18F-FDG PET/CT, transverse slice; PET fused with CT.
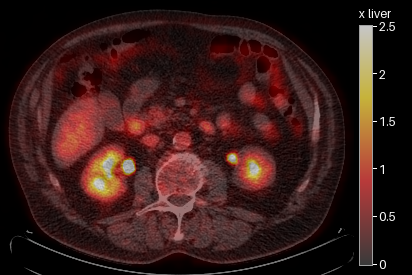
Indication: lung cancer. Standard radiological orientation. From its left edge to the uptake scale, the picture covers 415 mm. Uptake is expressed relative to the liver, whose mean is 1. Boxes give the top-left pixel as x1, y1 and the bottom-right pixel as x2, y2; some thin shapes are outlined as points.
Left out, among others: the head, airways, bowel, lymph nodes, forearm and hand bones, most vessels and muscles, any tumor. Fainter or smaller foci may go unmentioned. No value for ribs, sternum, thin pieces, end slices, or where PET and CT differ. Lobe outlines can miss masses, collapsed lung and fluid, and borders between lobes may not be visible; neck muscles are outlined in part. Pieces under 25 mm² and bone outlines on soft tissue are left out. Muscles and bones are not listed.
Abdomen.
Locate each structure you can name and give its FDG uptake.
The gallbladder is at x1=98 y1=91 x2=122 y2=129, mean uptake 0.4 times the liver's. The left kidney is at x1=232 y1=146 x2=275 y2=189. The right kidney is at x1=81 y1=144 x2=127 y2=201, mean uptake 1.5 times the liver's. Liver, x1=52 y1=97 x2=104 y2=168, here 0.8 times the whole liver's mean. Pancreas, x1=148 y1=105 x2=179 y2=127, mean uptake 0.6 times the liver's. Stomach x1=132 y1=78 x2=159 y2=96: mean uptake 0.2 times the liver's. Aorta x1=173 y1=132 x2=190 y2=148: mean uptake 0.7 times the liver's. Inferior vena cava at x1=142 y1=134 x2=158 y2=146.
Increased uptake in or close to the left kidney lies at x1=228 y1=154 x2=235 y2=161 and x1=249 y1=162 x2=259 y2=175; brightest of these: peak above 2.5 times the liver's mean, the top of the scale. Increased uptake in or close to the right kidney lies at x1=93 y1=178 x2=104 y2=190, x1=102 y1=157 x2=113 y2=178 and x1=123 y1=159 x2=134 y2=173; brightest of these: peak above 2.5 times the liver's mean, the top of the scale.